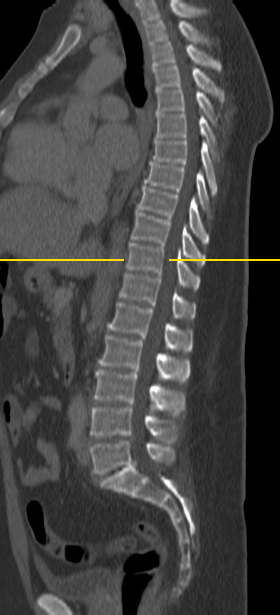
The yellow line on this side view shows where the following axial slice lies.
The line crosses the T11 vertebral body.
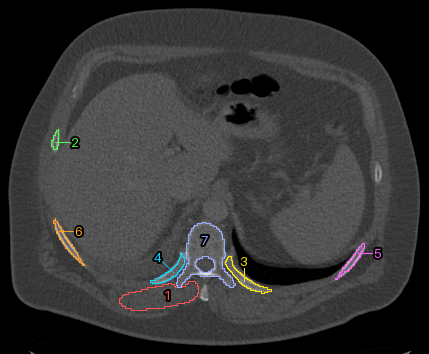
Axial CT, bone window.
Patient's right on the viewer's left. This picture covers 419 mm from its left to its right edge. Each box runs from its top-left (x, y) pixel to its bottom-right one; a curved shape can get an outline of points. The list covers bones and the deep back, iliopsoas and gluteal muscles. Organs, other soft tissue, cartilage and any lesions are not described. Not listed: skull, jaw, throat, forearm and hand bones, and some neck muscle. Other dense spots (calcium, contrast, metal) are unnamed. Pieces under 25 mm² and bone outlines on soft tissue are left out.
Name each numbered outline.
1: right paraspinal muscles
2: right rib 9
3: left rib 11
4: right rib 11
5: left rib 10
6: right rib 10
7: T11
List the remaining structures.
Part of T10: (200, 285) to (207, 301)
Left rib 9: (375, 163) to (381, 182)
Left paraspinal muscles: (210, 283) to (271, 319)